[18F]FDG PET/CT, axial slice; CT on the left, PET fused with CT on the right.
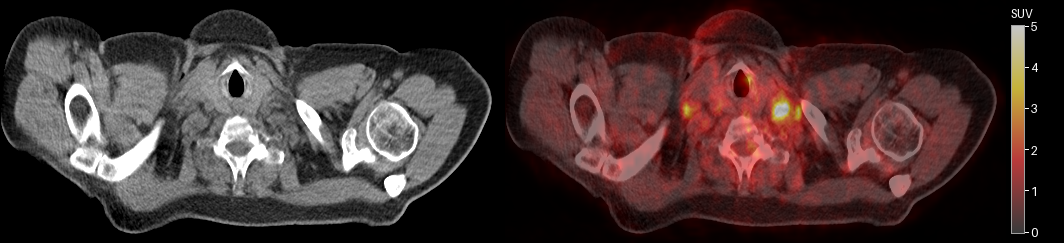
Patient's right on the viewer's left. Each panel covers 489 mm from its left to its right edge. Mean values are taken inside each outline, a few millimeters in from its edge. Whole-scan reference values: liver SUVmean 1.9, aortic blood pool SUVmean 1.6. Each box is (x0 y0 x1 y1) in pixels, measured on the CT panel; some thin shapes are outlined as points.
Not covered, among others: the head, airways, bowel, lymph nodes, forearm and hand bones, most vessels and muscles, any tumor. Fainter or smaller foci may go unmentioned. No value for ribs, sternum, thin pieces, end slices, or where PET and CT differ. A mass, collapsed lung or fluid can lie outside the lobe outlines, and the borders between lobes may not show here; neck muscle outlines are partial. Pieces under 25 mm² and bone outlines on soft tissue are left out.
The slice passes through the thoracic inlet.
Left thyroid lobe, (250 75 268 110), SUVmean 1.3, below the liver. The right thyroid lobe is at (205 80 226 109), SUVmean 1.7, similar to the liver. The left deep back muscles are at (248 162 274 192), SUVmean 1.1. Right deep back muscles, (200 156 230 188), SUVmean 0.9. Left clavicle (296 100 323 143): SUVmean 0.5. The right clavicle is at outline 159,122 154,147 138,168 117,180 98,174 104,155 110,159 123,156, SUVmean 1.0. Left humerus, (366 103 417 161), SUVmean 0.6. Right humerus (65 83 103 146): SUVmean 0.7. The left scapula is at (340 130 380 170) and (384 174 404 196), SUVmean 0.9. Right scapula, (70 144 103 172), SUVmean 0.8. Vertebrae (parts of three levels) (226 117 244 125) and outline 224,126 227,129 249,126 257,132 258,143 264,146 263,157 249,161 243,179 235,179 226,158 216,154 212,147 198,145 198,141 206,138 217,141 and (264 135 278 140) and (264 149 283 163): SUVmean 1.4.
A focus of increased uptake lies in the lower neck, left of the midline, at (267 95 287 122); peak above SUV 5, the top of the scale. A focus of increased uptake lies in the lower neck, left of the midline, next to the left clavicle, at (288 105 296 119); peak SUV 4.2 in this picture. There is a focus of increased uptake in the lower neck, right of the midline (peak SUV 3.9 in this picture), at (178 103 187 117). Focal uptake in the lower neck, near the midline, at (240 75 246 83): peak SUV 3.3 in this picture.